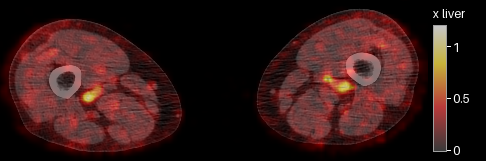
18F-FDG PET/CT, axial slice; PET fused with CT.
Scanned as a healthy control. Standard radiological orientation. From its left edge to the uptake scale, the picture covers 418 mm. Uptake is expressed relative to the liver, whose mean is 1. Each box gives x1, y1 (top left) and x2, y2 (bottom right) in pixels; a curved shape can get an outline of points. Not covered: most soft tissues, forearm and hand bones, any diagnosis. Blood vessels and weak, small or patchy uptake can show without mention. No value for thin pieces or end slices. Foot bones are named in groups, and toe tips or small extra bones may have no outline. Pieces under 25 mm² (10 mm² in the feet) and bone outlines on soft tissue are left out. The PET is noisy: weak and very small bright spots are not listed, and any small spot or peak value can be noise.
The slice passes through the thighs.
[{"structure": "left femur", "location": "x1=346 y1=52 x2=380 y2=85", "uptake": "mean uptake 0.1 times the liver's"}, {"structure": "right femur", "location": "x1=49 y1=65 x2=81 y2=98", "uptake": "mean uptake 0.1 times the liver's"}]